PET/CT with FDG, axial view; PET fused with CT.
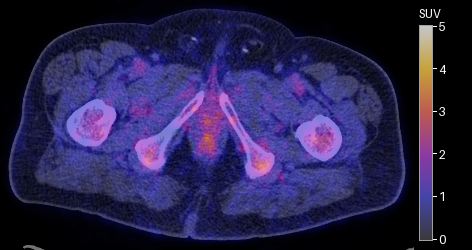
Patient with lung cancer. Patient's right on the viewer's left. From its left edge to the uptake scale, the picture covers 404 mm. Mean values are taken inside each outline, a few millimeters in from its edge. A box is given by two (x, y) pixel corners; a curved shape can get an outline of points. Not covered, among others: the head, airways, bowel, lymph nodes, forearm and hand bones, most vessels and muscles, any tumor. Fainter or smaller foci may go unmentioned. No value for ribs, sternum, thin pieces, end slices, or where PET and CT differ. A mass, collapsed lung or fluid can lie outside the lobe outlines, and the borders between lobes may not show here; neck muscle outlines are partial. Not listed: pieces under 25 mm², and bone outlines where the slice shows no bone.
The slice passes through the pelvis.
| Structure | Location | Uptake |
|---|---|---|
| left gluteus maximus | (225, 170)-(355, 215) | SUVmean 0.8 |
| right gluteus maximus | (49, 150)-(178, 208) | SUVmean 0.6 |
| left iliopsoas | (302, 101)-(319, 117) | - |
| right iliopsoas | (102, 78)-(125, 101) | SUVmean 1.1 |
| left inferior pubic (ischiopubic) ramus and ischium | outline (219, 93) (227, 95) (248, 137) (273, 155) (273, 165) (265, 174) (249, 177) (246, 172) (245, 150) (220, 106) | SUVmean 2.0 |
| right inferior pubic (ischiopubic) ramus and ischium | outline (199, 92) (204, 95) (201, 103) (171, 136) (164, 150) (164, 163) (158, 169) (143, 165) (135, 144) (162, 132) | SUVmean 1.9 |
| left femur | (295, 115)-(341, 160) | SUVmean 1.8 |
| right femur | (66, 99)-(115, 146) | SUVmean 1.6 |